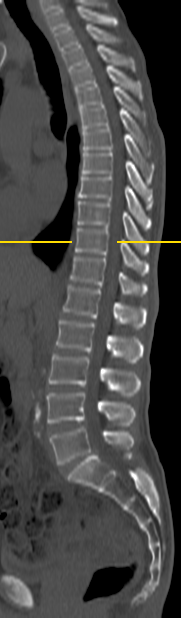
Sagittal CT along the spine; the yellow line, broken over the vertebra, marks the level of the next picture.
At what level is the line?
The line runs through the body of T11.
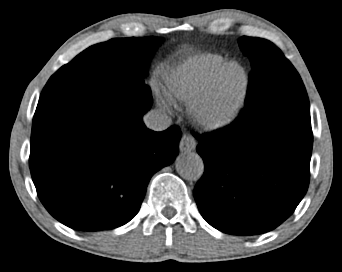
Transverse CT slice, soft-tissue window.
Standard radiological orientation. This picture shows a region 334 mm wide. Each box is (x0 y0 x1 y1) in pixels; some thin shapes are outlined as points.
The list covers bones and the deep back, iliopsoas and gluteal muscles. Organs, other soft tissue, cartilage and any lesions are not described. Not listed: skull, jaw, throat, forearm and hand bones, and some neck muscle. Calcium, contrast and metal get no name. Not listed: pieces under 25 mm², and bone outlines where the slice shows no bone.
Structures:
Part of T10: (167 228 171 245)
T11 vertebra: (144 174 195 234)
Left 7th rib: (310 103 320 134)
Left 8th rib: (310 154 318 176)
Left 9th rib: (296 197 309 219)
Left 10th rib: (247 232 277 245)
Left 11th rib: (190 205 223 237)
Right 7th rib: (27 89 38 117)
Right 8th rib: (21 138 29 160)
Right 9th rib: (25 177 35 199)
Right 10th rib: (55 221 78 239)
Right 11th rib: (113 204 148 234)
Left deep back muscles: (173 228 227 254)
Right deep back muscles: (115 228 164 251)